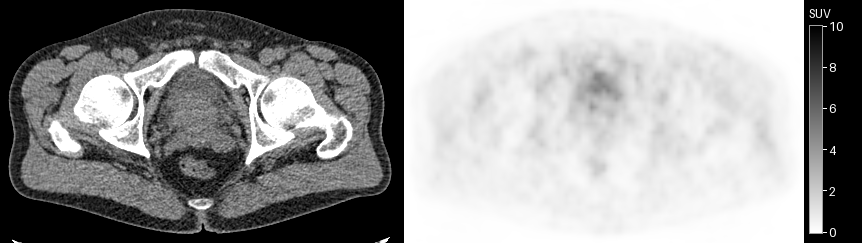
18F-FDG PET/CT, axial slice; left: CT; right: PET, darker meaning more uptake.
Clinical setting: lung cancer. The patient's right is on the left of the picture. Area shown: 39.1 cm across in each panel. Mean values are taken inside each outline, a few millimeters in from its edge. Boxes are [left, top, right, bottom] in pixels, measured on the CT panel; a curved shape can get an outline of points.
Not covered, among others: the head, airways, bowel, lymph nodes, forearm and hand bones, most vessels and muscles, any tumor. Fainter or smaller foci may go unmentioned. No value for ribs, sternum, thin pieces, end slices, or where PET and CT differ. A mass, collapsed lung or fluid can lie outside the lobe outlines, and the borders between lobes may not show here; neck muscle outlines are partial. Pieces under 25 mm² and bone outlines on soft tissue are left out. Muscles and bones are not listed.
Pelvis.
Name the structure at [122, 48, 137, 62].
Right femoral vein.
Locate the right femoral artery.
At [111, 48, 121, 58].
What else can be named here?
Left femoral vein: [259, 48, 275, 64]; SUVmean about 1.1
Left femoral artery: [275, 48, 284, 59]
Urinary bladder: [172, 70, 218, 98]; peak SUV 4.9 in this picture
Increased uptake in or close to the urinary bladder lies at [186, 73, 207, 92]; peak SUV 4.9 in this picture.